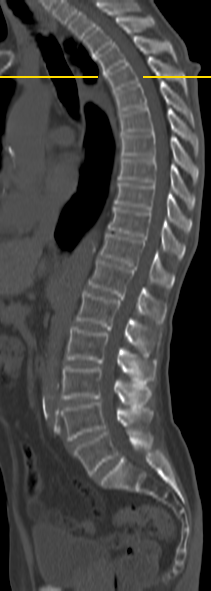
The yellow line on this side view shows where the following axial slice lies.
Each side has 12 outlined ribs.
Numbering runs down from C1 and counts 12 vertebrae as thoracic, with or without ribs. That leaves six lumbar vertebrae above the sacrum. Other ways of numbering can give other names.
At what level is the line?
Level: T5.
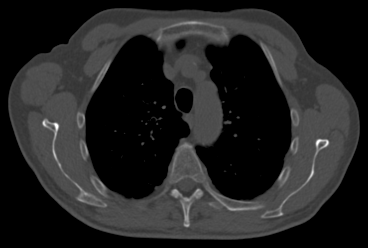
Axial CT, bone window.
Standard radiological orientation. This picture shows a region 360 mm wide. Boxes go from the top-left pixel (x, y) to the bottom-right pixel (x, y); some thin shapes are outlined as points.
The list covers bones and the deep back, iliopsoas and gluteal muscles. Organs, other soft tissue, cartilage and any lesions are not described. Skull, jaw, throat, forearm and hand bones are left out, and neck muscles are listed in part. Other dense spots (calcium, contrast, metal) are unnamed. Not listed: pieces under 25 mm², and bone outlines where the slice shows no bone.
Labeled structures:
T5 vertebra: (170, 143) to (204, 182) and (180, 197) to (193, 226)
Part of T6: (191, 188) to (202, 196) and (171, 190) to (181, 196) and (211, 202) to (219, 207)
Left 2nd rib: (260, 42) to (281, 85)
Left 3rd rib: (291, 110) to (298, 125)
Left 4th rib: (291, 137) to (296, 153)
Left 5th rib: (277, 168) to (289, 187)
Left 6th rib: outline (205, 181) (213, 191) (229, 200) (258, 203) (261, 207) (231, 210) (205, 189) (203, 186)
Right 2nd rib: (91, 62) to (109, 92)
Right 3rd rib: (77, 113) to (84, 127)
Right 4th rib: (80, 140) to (87, 159)
Right 5th rib: (91, 177) to (107, 196)
Right 6th rib: (160, 186) to (169, 195)
Sternum: (159, 20) to (224, 38)
Left scapula: outline (320, 138) (327, 139) (329, 143) (316, 155) (311, 178) (285, 201) (280, 215) (262, 216) (265, 210) (276, 209) (307, 179) (316, 150) (315, 142)
Right scapula: outline (44, 119) (58, 124) (54, 148) (62, 169) (85, 191) (99, 198) (104, 206) (78, 199) (78, 188) (62, 172) (53, 156) (53, 133) (43, 126)
Left deep back muscles: (191, 200) to (219, 219)
Right deep back muscles: (151, 200) to (181, 221)